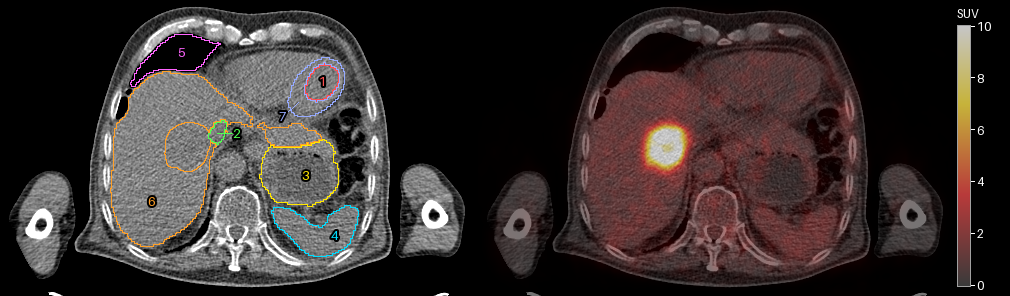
FDG PET/CT, transverse slice; left: CT; right: fused PET/CT.
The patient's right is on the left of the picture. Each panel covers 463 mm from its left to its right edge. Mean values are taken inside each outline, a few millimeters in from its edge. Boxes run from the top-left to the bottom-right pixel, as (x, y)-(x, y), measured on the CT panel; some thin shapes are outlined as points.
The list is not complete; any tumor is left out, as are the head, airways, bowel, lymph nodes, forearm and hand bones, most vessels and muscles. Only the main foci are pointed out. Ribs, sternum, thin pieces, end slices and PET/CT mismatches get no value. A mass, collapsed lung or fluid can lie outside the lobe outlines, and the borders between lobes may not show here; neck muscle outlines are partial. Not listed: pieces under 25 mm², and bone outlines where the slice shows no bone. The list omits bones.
Level of the lung bases and upper abdomen.
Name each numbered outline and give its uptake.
1: left ventricle, SUVmean 0.8
2: inferior vena cava
3: stomach, SUVmean 0.7
4: spleen, SUVmean 1.4
5: right middle lobe, SUVmean 0.2
6: liver, SUVmean 1.2
7: myocardium, SUVmean 0.7
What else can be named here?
Right lower lobe: (191, 219)-(207, 241)
Right ventricle: (230, 51)-(320, 109); SUVmean 0.9
Aorta: (216, 153)-(244, 181); SUVmean 1.0
Left deep back muscles: (241, 251)-(286, 273); SUVmean 0.7
Right deep back muscles: (181, 250)-(229, 267); SUVmean 0.6
There is also increased uptake at (166, 123)-(210, 171) (peak above SUV 10, the top of the scale).